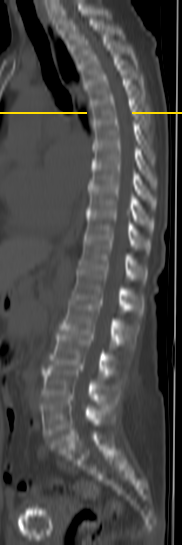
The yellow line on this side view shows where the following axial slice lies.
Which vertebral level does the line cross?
The slice is at T6.
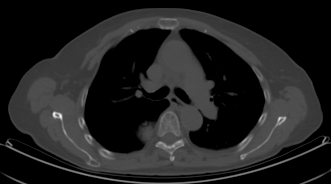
CT, axial slice, bone window.
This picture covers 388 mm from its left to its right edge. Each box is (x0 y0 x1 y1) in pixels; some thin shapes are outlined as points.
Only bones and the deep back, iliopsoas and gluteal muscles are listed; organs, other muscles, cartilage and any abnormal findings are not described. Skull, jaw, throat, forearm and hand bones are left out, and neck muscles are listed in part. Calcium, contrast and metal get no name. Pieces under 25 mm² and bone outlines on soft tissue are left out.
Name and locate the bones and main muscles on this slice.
[{"structure": "part of T5", "location": "(170 155 173 160)"}, {"structure": "T6 vertebra", "location": "(158 111 180 136) and (155 141 183 154)"}, {"structure": "left 3rd rib", "location": "(253 68 262 81)"}, {"structure": "left 4th rib", "location": "(264 91 269 102)"}, {"structure": "left 5th rib", "location": "(258 114 266 125)"}, {"structure": "left 6th rib", "location": "(236 134 253 151)"}, {"structure": "right 3rd rib", "location": "(81 90 86 106)"}, {"structure": "right 4th rib", "location": "(78 116 84 129)"}, {"structure": "right 5th rib", "location": "(85 135 92 144)"}, {"structure": "right 6th rib", "location": "(99 148 113 159)"}, {"structure": "sternum", "location": "(157 18 179 29)"}, {"structure": "left scapula", "location": "(240 116 285 159)"}, {"structure": "right scapula", "location": "outline 53,111 61,113 66,133 78,146 92,156 99,163 98,165 87,163 86,154 66,136 61,121 53,117"}, {"structure": "left deep back muscles", "location": "(176 149 197 162)"}, {"structure": "right deep back muscles", "location": "(144 149 167 161)"}]